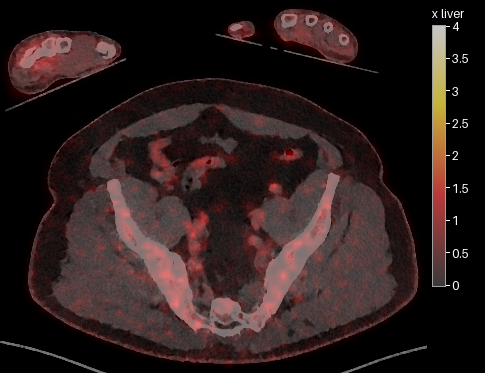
18F-FDG PET/CT, transverse slice; fused image.
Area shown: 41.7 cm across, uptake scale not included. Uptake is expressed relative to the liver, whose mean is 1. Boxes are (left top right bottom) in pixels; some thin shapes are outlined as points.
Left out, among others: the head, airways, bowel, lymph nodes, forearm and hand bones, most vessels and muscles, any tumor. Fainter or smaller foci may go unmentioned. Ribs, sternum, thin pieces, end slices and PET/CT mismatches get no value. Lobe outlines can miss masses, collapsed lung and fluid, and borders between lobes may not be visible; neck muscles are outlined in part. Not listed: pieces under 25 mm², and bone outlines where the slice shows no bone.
Pelvis.
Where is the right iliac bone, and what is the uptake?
Outline 112,179 119,182 120,194 134,224 173,255 173,267 180,286 176,313 147,270 143,258 127,247 118,234 108,190 108,182; about 0.6 x liver.
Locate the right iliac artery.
At (191 220 202 226).
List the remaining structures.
Right iliac vein: (188 226 202 239)
Left gluteus maximus: outline 379,266 392,283 390,292 381,302 347,319 282,342 273,345 263,342 263,332 271,321; about 0.2 x liver
Left iliac vein: (251 210 261 228)
Right iliopsoas muscle: (122 180 187 243); about 0.2 x liver
Left gluteus medius: (302 189 384 291); about 0.2 x liver
Left iliopsoas muscle: (259 169 328 240); about 0.2 x liver
Left gluteus minimus: outline 339,183 355,189 347,223 335,248 321,259 314,259 314,252 333,225 334,192; about 0.2 x liver
Left iliac artery: (271 184 281 194)
Sacrum: outline 177,257 185,269 189,302 197,314 208,315 215,300 229,300 236,303 244,314 252,314 263,305 264,298 268,298 271,314 263,327 255,331 241,322 242,328 234,336 218,336 205,327 192,330 178,316 181,286 175,270 and (266 261 274 282); about 0.5 x liver
Right gluteus maximus: outline 66,266 74,267 99,289 113,290 140,306 178,318 187,333 187,342 184,345 160,342 72,308 59,294; about 0.2 x liver
Right gluteus minimus: outline 100,190 107,196 114,229 136,253 142,268 123,257 103,234 95,215 94,196; about 0.3 x liver
Right gluteus medius: (69 200 155 297); about 0.2 x liver
Left iliac bone: outline 332,172 338,175 338,181 329,208 328,233 322,244 306,258 302,270 272,313 269,283 275,260 284,246 309,224; about 0.6 x liver